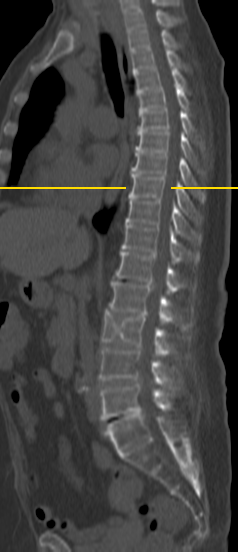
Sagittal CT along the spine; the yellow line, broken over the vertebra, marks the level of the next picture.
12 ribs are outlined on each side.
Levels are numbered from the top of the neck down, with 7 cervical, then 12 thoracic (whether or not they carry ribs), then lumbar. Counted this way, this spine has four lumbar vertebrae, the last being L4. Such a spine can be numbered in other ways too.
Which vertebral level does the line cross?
The line crosses the T9 vertebral body.
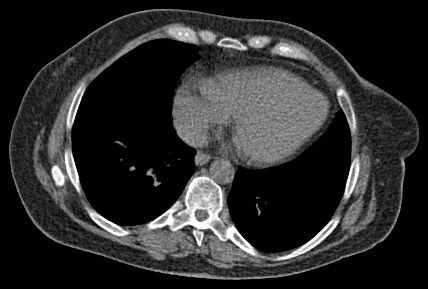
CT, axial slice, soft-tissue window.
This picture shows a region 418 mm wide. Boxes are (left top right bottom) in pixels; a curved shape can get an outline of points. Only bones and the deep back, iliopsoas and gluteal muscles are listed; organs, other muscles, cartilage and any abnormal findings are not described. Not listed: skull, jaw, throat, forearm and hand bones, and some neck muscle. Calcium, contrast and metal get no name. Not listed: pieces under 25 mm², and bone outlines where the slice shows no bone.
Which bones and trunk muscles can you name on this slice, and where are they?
Part of T8: (193 230 203 244). The T9 vertebra is at (170 178 227 240). The left 6th rib is at (339 90 355 134). Left 7th rib at (344 159 358 198). Left 8th rib at outline 334,219 336,223 329,234 307,251 293,257 274,260 295,252. Left 9th rib: (228 225 253 254). The right 6th rib is at (67 87 82 127). The right 7th rib is at (65 151 79 192). Right 8th rib: outline 90,212 118,225 127,234 113,234 100,226 91,217. The right 9th rib is at (150 205 181 227). Sternum: (218 39 241 48). Right scapula at (52 166 64 184). Left deep back muscles: (204 235 241 261). The right deep back muscles are at (143 228 192 252).